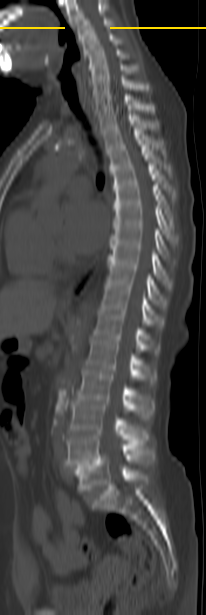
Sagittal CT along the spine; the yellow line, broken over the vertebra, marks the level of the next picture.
The line runs through the body of C3.
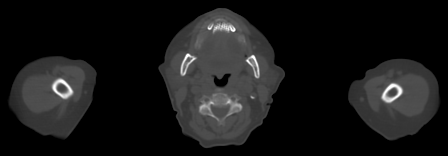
Transverse CT slice, bone window.
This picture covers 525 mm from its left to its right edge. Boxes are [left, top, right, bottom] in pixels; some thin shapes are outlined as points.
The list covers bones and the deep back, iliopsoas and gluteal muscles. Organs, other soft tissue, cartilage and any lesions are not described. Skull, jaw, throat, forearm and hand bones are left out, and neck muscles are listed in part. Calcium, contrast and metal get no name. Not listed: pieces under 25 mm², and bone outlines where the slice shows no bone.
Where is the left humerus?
At [381, 83, 403, 102].
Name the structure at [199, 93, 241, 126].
C3 vertebra.
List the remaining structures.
Right humerus: [51, 78, 72, 98]